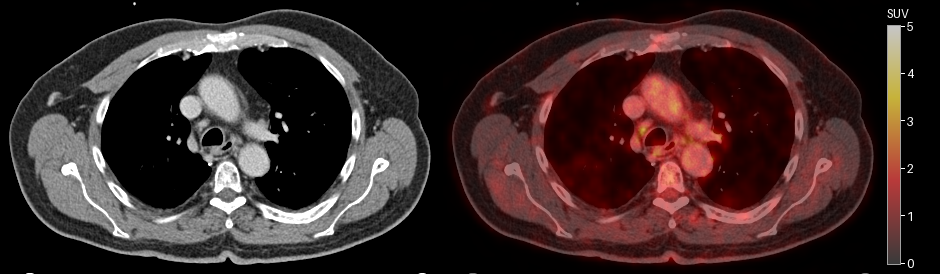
18F-FDG PET/CT, axial slice; left: CT; right: fused PET/CT.
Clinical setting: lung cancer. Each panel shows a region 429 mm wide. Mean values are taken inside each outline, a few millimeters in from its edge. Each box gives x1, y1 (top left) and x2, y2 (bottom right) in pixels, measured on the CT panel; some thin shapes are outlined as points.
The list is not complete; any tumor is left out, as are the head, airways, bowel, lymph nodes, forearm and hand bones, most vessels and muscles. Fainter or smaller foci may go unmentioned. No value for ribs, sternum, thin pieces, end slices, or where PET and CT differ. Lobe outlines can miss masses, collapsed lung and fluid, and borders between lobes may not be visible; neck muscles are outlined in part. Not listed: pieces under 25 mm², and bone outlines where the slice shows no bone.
Chest.
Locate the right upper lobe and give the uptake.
At x1=103 y1=55 x2=209 y2=189; SUVmean 0.6.
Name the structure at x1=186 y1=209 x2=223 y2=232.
Right deep back muscles, SUVmean 0.9.
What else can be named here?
Vertebrae (parts of two levels): x1=215 y1=161 x2=240 y2=192 and x1=210 y1=198 x2=245 y2=212 and x1=226 y1=218 x2=231 y2=226; SUVmean 1.9
Pulmonary artery: x1=249 y1=126 x2=260 y2=135
Left scapula: outline 378,158 386,160 388,164 373,176 371,186 364,197 349,206 338,217 332,233 318,235 331,225 339,213 364,193 370,182 373,164
Left lower lobe: x1=255 y1=152 x2=336 y2=209; SUVmean 0.6
Right scapula: outline 71,162 76,166 88,197 106,212 126,236 114,234 112,222 88,201 80,181 72,174 62,172 62,167
Aorta: x1=200 y1=76 x2=240 y2=122 and x1=238 y1=144 x2=269 y2=175; SUVmean 1.9
Left deep back muscles: x1=233 y1=207 x2=266 y2=232; SUVmean 1.2
Sternum: x1=201 y1=33 x2=238 y2=52
Left upper lobe: x1=238 y1=49 x2=351 y2=174; SUVmean 0.5
Right ribs: x1=138 y1=49 x2=171 y2=68 and x1=96 y1=98 x2=108 y2=123 and x1=93 y1=147 x2=105 y2=172 and x1=109 y1=183 x2=132 y2=206
Right lower lobe: x1=127 y1=161 x2=209 y2=209; SUVmean 0.7
Left ribs: x1=272 y1=41 x2=286 y2=46 and x1=321 y1=58 x2=343 y2=85 and x1=352 y1=112 x2=359 y2=140 and x1=341 y1=156 x2=354 y2=182 and outline 330,198 336,198 331,206 309,222 276,220 266,216 258,206 259,203 284,213 303,213